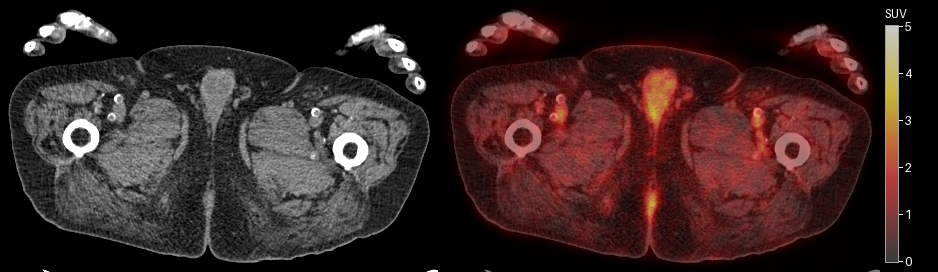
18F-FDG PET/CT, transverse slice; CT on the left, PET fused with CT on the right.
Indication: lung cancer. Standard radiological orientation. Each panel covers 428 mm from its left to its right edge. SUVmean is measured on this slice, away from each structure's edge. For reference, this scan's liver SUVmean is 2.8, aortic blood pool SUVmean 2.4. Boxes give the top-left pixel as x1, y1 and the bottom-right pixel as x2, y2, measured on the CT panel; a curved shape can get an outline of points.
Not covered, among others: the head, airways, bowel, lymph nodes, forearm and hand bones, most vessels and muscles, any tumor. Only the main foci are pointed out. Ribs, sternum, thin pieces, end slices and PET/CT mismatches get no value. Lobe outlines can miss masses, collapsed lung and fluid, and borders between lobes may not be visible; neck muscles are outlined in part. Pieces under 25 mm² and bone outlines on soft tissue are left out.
Upper thighs.
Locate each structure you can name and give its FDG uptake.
Left gluteus maximus x1=283 y1=188 x2=358 y2=237: SUVmean about 0.7. The right gluteus maximus is at x1=60 y1=173 x2=147 y2=233, SUVmean about 0.7. Left femur x1=333 y1=132 x2=368 y2=169: SUVmean about 0.9. Right femur x1=62 y1=119 x2=98 y2=157: SUVmean about 0.9.